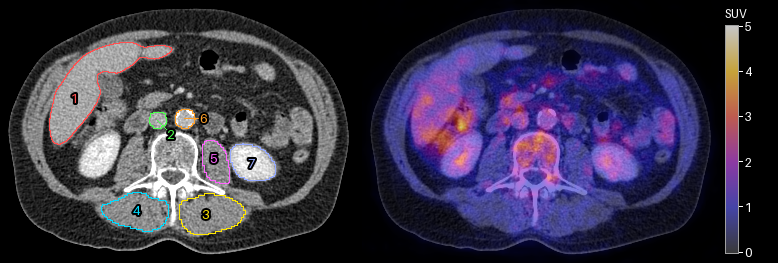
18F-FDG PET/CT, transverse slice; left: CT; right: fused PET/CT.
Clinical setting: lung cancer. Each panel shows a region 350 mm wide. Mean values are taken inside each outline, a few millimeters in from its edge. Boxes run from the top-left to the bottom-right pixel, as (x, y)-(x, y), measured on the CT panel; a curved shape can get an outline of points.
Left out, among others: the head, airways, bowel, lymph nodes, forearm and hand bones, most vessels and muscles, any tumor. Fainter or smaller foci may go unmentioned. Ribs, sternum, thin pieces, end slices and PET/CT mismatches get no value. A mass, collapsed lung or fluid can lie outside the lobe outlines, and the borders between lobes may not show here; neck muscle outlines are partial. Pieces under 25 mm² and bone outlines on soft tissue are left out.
Abdominal level.
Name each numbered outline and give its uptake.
1: liver, mean SUV 1.6
2: IVC, mean SUV 2.0
3: left paraspinal muscles, mean SUV 0.8
4: right paraspinal muscles, mean SUV 0.8
5: left psoas muscle, mean SUV 1.0
6: aorta, mean SUV 1.8
7: left kidney, mean SUV 1.7
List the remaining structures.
Gallbladder: (98, 73)-(121, 97); mean SUV 0.9
Right kidney: (79, 132)-(120, 177); mean SUV 1.9
Pancreas: (139, 92)-(171, 108); mean SUV 1.8
Right psoas muscle: (115, 138)-(145, 180); mean SUV 1.0
Vertebrae (parts of two levels): outline (167, 132) (185, 133) (194, 140) (197, 176) (223, 190) (223, 194) (219, 194) (206, 188) (189, 191) (183, 185) (178, 186) (172, 222) (172, 197) (168, 186) (159, 186) (154, 190) (155, 194) (152, 186) (124, 189) (152, 171) (153, 141) and (158, 189)-(165, 196) and (181, 190)-(185, 196); mean SUV 2.3